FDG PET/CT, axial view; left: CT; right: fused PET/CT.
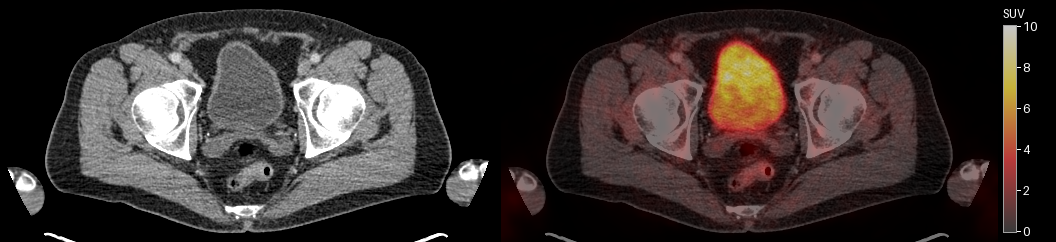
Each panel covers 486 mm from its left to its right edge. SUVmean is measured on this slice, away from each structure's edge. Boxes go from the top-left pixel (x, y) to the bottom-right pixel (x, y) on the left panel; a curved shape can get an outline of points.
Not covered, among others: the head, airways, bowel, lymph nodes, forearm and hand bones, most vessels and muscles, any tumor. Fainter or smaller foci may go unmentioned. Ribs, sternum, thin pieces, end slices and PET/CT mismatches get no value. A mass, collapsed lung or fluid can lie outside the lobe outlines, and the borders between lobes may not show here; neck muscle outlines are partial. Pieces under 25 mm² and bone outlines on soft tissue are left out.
Pelvic level.
Urinary bladder, (208, 41) to (283, 128), peak SUV 9.5 in this picture. Left external iliac or femoral artery: (311, 52) to (321, 62). The right external iliac or femoral artery is at (169, 52) to (181, 62). Left external iliac or femoral vein at (297, 58) to (310, 74). The right external iliac or femoral vein is at (179, 60) to (193, 74). Left gluteus maximus (272, 140) to (411, 214): SUVmean about 0.5. Right gluteus maximus, outline (88, 140) (108, 151) (150, 158) (182, 172) (218, 206) (221, 214) (209, 217) (145, 188) (94, 176) (85, 167), SUVmean about 0.5. The left gluteus medius is at (369, 92) to (407, 148), SUVmean about 0.7. Right gluteus medius (78, 80) to (119, 148): SUVmean about 0.6. Left gluteus minimus, (359, 78) to (382, 139), SUVmean about 0.8. Right gluteus minimus outline (114, 106) (117, 106) (122, 112) (141, 140) (131, 139) (120, 130) (112, 117): SUVmean about 1.2. Left iliopsoas (314, 47) to (359, 79): SUVmean about 0.7. Right iliopsoas, (134, 51) to (176, 79), SUVmean about 0.8. The left hip bone around the acetabulum is at (294, 78) to (350, 157), SUVmean about 0.9. The right hip bone around the acetabulum is at (146, 80) to (201, 159), SUVmean about 0.9. Coccyx or lowest sacrum at (226, 206) to (259, 217). Left femur, (317, 83) to (364, 132), SUVmean about 0.5. The right femur is at (132, 86) to (178, 134), SUVmean about 0.5.